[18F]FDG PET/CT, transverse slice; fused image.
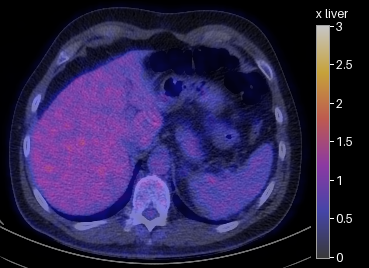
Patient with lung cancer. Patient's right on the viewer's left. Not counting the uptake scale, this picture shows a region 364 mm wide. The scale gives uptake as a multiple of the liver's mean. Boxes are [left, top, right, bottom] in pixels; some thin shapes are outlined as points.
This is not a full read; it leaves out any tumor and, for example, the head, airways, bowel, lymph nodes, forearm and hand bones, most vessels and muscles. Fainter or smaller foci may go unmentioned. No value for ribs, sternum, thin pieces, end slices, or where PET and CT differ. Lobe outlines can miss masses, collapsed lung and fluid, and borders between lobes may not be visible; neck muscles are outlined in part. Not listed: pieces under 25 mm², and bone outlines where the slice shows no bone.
Lower chest and upper abdomen.
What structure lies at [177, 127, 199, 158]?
Pancreas.
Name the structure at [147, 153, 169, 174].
Aorta, mean uptake 0.8 times the liver's.
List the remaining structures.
Right deep back muscles: [94, 224, 145, 243]; mean uptake 0.3 times the liver's
Liver: [31, 50, 164, 215]; here 1.0 times the whole liver's mean
Left lower lobe: [173, 196, 199, 220]
Inferior vena cava: [128, 143, 137, 151]
Stomach: [157, 73, 224, 115] and [183, 150, 192, 157]; mean uptake 0.5 times the liver's
Left ribs: [258, 62, 272, 79] and [275, 108, 281, 122] and [279, 142, 284, 158] and [259, 182, 273, 204] and [215, 221, 238, 231]
Left deep back muscles: [154, 224, 209, 246]; mean uptake 0.3 times the liver's
Right ribs: [32, 95, 40, 111] and [24, 136, 28, 156] and [33, 189, 48, 210] and [74, 221, 106, 229]
Vertebra: [124, 176, 169, 230]; mean uptake 0.7 times the liver's
Spleen: [188, 144, 272, 218]; mean uptake 0.7 times the liver's
Portal and splenic vein: [127, 107, 135, 115]
Right lower lobe: outline 137,164 139,167 132,180 130,197 112,215 89,221 72,220 64,216 89,217 112,207 127,192